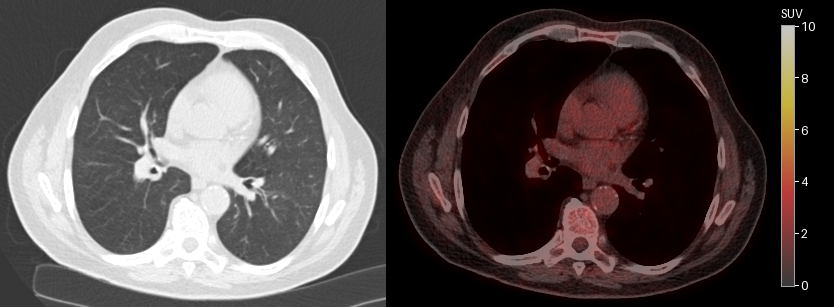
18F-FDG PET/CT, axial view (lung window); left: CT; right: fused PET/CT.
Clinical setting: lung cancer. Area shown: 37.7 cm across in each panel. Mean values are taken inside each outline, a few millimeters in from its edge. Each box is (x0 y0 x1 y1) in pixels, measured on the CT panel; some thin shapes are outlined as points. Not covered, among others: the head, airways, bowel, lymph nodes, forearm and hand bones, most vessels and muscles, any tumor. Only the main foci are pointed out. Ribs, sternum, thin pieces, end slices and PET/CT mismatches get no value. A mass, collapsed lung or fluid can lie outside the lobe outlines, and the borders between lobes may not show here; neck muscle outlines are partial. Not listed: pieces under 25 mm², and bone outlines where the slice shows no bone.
The slice passes through the chest.
Left lower lobe, (217 160 326 264), SUVmean 0.4. The right lower lobe is at (72 149 189 253), SUVmean 0.3. Right middle lobe, (73 62 196 158), SUVmean 0.4. Left upper lobe, (223 49 326 176), SUVmean 0.3. The right upper lobe is at (106 40 219 76), SUVmean 0.2. The left atrium is at (178 140 231 175), SUVmean 1.5. Right atrium (167 88 191 127): SUVmean 1.4. Aorta, (186 103 220 138) and (200 185 229 215), SUVmean 1.6. Junction of the right ventricular outflow tract and the main pulmonary artery, (206 73 251 122), SUVmean 1.4. Left deep back muscles, (194 265 237 284), SUVmean 1.0. The right deep back muscles are at (143 260 182 279), SUVmean 0.9. The left scapula is at (326 201 343 223). Right scapula at (39 174 59 210). Sternum at (188 28 228 44). Vertebrae (parts of two levels), outline 188,203 205,214 208,223 205,245 223,265 217,272 200,258 177,255 159,265 155,262 161,251 174,244 177,215 and (183 262 194 273), SUVmean 1.7. Right ribs: (90 45 125 76) and (67 108 77 138) and (64 171 74 219) and outline 168,232 171,235 170,242 149,261 118,264 104,258 143,253 159,243. Left ribs: (294 66 319 98) and (327 139 334 168) and (314 196 328 232) and (234 259 289 273).